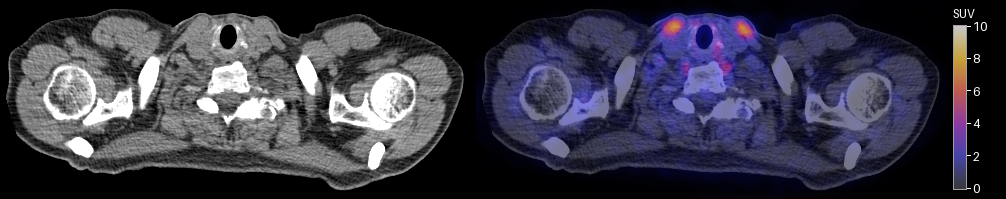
18F-FDG PET/CT, axial view; CT on the left, PET fused with CT on the right.
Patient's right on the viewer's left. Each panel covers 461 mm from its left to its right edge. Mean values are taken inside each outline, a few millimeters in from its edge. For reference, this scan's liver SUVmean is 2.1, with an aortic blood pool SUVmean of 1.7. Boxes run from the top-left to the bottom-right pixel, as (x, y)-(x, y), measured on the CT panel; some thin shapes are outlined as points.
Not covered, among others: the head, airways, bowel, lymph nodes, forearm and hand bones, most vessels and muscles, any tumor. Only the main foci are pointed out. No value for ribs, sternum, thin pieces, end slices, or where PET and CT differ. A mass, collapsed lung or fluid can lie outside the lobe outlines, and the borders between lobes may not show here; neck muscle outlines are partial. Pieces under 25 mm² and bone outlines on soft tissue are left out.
Level of the thoracic inlet.
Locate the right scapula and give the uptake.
At (82, 91)-(133, 124) and (67, 137)-(92, 156); mean SUV 1.2.
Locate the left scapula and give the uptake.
At (329, 94)-(391, 130) and (368, 142)-(384, 168); mean SUV 0.6.
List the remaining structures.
Right humerus: (44, 65)-(96, 119); mean SUV 0.6
Left humerus: (367, 72)-(415, 125); mean SUV 0.4
Right paraspinal muscles: (188, 113)-(220, 142); mean SUV 1.1
Left rib: (264, 98)-(283, 108)
Left paraspinal muscles: (235, 120)-(271, 148); mean SUV 1.1
Vertebrae (parts of three levels): (214, 64)-(240, 72) and outline (243, 76) (248, 84) (258, 84) (267, 91) (249, 88) (247, 91) (256, 95) (251, 98) (245, 91) (233, 89) (211, 95) (204, 94) (208, 91) (207, 86) (194, 91) (186, 89) (186, 86) (208, 84) (212, 77) (231, 80) and (197, 98)-(217, 109) and (237, 100)-(276, 119) and (202, 106)-(216, 111) and (224, 117)-(231, 122); mean SUV 1.6
Left clavicle: (296, 55)-(316, 94); mean SUV 0.7
Right clavicle: (139, 55)-(159, 106); mean SUV 0.9
Focal uptake in the lower neck, right of the midline, at (185, 17)-(208, 38): SUV up to 7.3 here. There is a focus of increased uptake in the lower neck, left of the midline (SUV up to 7.1 here), at (258, 20)-(278, 39). There is a focus of increased uptake in the lower neck, left of the midline (SUV up to 4.9 here), at (237, 40)-(256, 73). There is a focus of increased uptake in the lower neck, right of the midline (SUV up to 4.0 here), at (206, 62)-(213, 74). Focal uptake in the lower neck, near the midline, at (216, 21)-(223, 27): SUV up to 3.2 here.